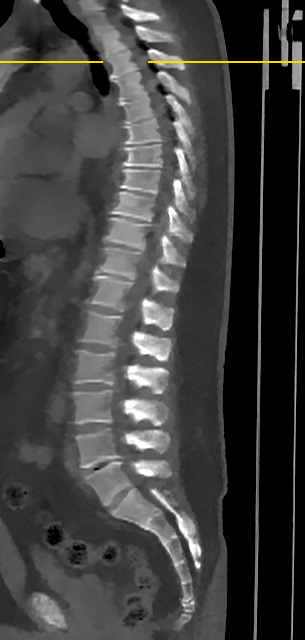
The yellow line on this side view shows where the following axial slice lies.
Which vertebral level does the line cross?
The line runs through the body of T3.
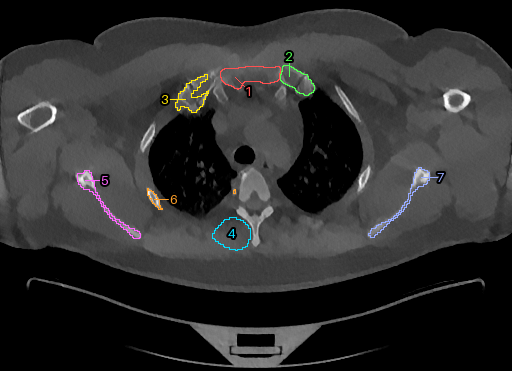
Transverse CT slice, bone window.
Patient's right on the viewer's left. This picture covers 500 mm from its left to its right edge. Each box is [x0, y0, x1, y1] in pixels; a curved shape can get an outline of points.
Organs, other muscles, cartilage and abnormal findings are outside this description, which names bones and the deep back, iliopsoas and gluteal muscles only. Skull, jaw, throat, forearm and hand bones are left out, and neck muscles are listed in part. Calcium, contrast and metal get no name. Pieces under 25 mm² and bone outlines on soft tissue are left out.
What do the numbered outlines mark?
1: sternum
2: left 1st rib
3: right 1st rib
4: right deep back muscles
5: right scapula
6: right 3rd rib
7: left scapula
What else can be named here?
T3 vertebra: [239, 172, 269, 201] and outline 236,212 246,213 249,218 253,216 260,218 262,213 271,213 268,217 262,218 258,224 257,247 253,247 252,244 252,225
Part of T4: [264, 207, 272, 212] and [238, 207, 246, 212]
Left 2nd rib: [335, 87, 360, 121]
Left 3rd rib: [358, 167, 370, 191]
Right 2nd rib: [140, 123, 154, 152]
Left clavicle: [278, 87, 284, 98]
Right clavicle: [215, 86, 225, 98]
Left humerus: [444, 87, 470, 112]
Right humerus: [15, 101, 56, 132]
Left deep back muscles: [261, 219, 293, 249]